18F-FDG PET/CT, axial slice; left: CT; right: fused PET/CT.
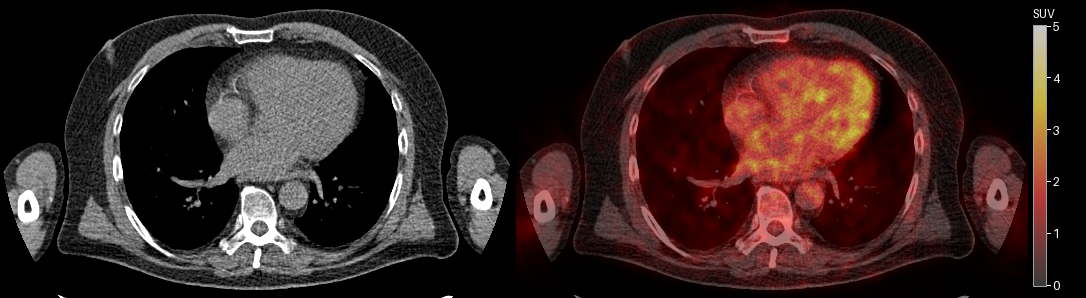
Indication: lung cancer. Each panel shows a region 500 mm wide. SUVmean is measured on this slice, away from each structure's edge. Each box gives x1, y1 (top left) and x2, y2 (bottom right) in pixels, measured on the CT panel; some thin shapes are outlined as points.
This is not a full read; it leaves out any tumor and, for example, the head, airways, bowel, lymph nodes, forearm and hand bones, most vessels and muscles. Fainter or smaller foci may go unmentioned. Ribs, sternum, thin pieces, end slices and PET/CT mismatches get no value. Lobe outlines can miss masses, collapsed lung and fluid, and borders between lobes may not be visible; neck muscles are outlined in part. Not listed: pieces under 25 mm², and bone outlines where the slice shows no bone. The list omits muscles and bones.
Chest.
Outlined structures:
- Left lower lobe: x1=295 y1=153 x2=396 y2=246; SUVmean 0.7
- Right lower lobe: x1=120 y1=121 x2=237 y2=249; SUVmean 0.7
- Right middle lobe: x1=123 y1=49 x2=237 y2=151; SUVmean 0.6
- Left upper lobe: x1=328 y1=64 x2=397 y2=161; SUVmean 0.4
- Myocardium: outline 315,62 334,62 344,67 353,79 357,101 353,123 344,138 330,151 308,155 304,149 330,136 345,112 346,92 340,76 331,71 317,72 291,105 272,106 272,102; SUVmean 2.7
- Left atrium: x1=228 y1=129 x2=303 y2=177; SUVmean 2.0
- Right atrium: x1=206 y1=87 x2=251 y2=138; SUVmean 1.9
- Left ventricle: x1=269 y1=72 x2=345 y2=148; SUVmean 2.3
- Right ventricle: x1=237 y1=53 x2=314 y2=106; SUVmean 1.9
- Aorta: x1=278 y1=181 x2=308 y2=209; SUVmean 1.7